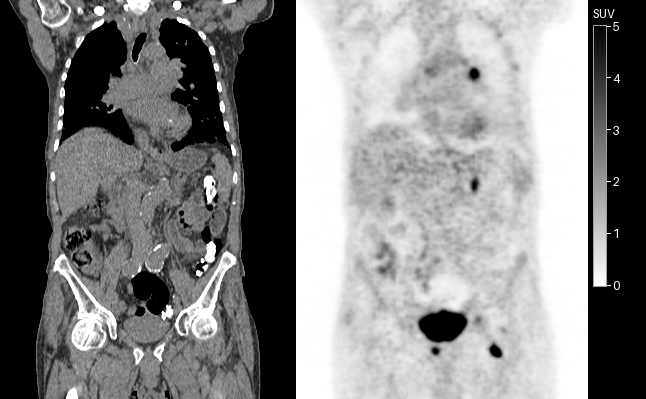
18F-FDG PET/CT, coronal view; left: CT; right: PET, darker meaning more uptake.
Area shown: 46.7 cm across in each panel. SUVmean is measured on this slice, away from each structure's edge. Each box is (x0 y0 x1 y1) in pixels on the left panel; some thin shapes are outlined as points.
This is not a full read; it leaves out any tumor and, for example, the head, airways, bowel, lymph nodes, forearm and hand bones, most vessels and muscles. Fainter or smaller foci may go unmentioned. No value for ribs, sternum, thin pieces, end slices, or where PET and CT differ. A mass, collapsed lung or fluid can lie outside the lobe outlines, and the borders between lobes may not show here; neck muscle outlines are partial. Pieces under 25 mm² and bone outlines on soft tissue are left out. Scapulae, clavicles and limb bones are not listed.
The plane lies in the middle of the trunk.
Structures:
- Left adrenal gland: (175 185 180 194)
- Liver: (55 127 143 216); SUVmean 1.6
- Left lower lobe: (172 105 227 149); SUVmean 1.0
- Right lower lobe: (60 111 132 143); SUVmean 0.7
- Right middle lobe: (64 101 117 119); SUVmean 0.7
- Left upper lobe: (159 19 218 108); SUVmean 0.7
- Right upper lobe: (64 22 124 106); SUVmean 0.5
- Pancreas: (175 182 181 190) and (191 178 195 183); overlapped by the focus
- Spleen: (212 152 231 198); SUVmean 1.6
- Stomach: (165 146 205 171); SUVmean 1.5
- Myocardium: (167 111 190 138); SUVmean 2.5
- Left atrium: (126 94 171 126); SUVmean 1.5
- Aorta: (139 176 169 222) and (146 43 164 59) and (146 232 150 244); SUVmean 1.6
- Left iliac or femoral artery: (144 244 166 271) and (172 294 179 302); SUVmean 1.2
- Right iliac or femoral artery: (123 259 141 274) and (111 292 116 302); SUVmean 1.5
- Left iliac or femoral vein: (173 303 180 312)
- Right iliac or femoral vein: (111 303 119 314) and (132 251 141 259); SUVmean 1.3
- Inferior vena cava: (123 170 146 246) and (125 146 135 156); SUVmean 1.3
- Portal and splenic vein: (178 176 185 181)
- Pulmonary artery: (111 75 150 100) and (150 64 165 78); SUVmean 1.4
- Left gluteus medius: (233 288 238 301)
- Right gluteus medius: (45 281 61 332); SUVmean 1.1
- Left gluteus minimus: (219 272 232 316); SUVmean 0.8
- Right gluteus minimus: (60 277 74 332); SUVmean 0.7
- Left iliopsoas: (170 266 215 304) and (205 335 222 359); SUVmean 1.0
- Right iliopsoas: outline 120,242 124,245 124,258 110,294 110,304 108,308 105,308 99,304 95,296 82,284 74,270 96,283 101,276 109,253 and (78 354 89 368); SUVmean 1.0
- Left hip bone: outline 224,251 231,253 234,257 234,263 225,270 220,279 211,312 200,314 192,327 187,328 187,334 179,334 174,327 176,318 182,309 199,299 216,271 and (153 343 163 361); SUVmean 1.3
- Right hip bone: outline 62,253 81,284 87,288 99,305 110,311 115,320 115,338 111,338 109,328 106,325 100,325 96,321 79,321 78,300 66,277 57,269 54,271 55,260 and (133 347 143 362); SUVmean 1.3 away from the focus
- Vertebra: (116 0 122 1) and (126 0 149 10); SUVmean 1.5
- Right ribs: (92 21 102 29) and (76 37 83 48) and (65 60 70 66) and (62 73 65 80) and (60 88 63 96) and (59 107 63 115) and (58 122 61 130) and (54 140 58 151) and (51 172 54 179)
- Left ribs: (177 19 188 25) and (198 32 204 38) and (209 47 214 55) and (214 64 218 70) and (217 82 220 91) and (219 101 223 111) and (224 122 228 130) and (231 146 234 154) and (233 172 235 183)
There is a focus of increased uptake in the chest, left of the midline, next to the left upper lobe (peak above SUV 5, the top of the scale), at (171 67 183 81). A focus of increased uptake lies in the right hip bone, at (136 348 141 353); peak above SUV 5, the top of the scale. A focus of increased uptake lies at the edge of the pancreas, at (176 180 180 190); peak above SUV 5, the top of the scale. There is a focus of increased uptake in the chest, near the midline, next to the pulmonary artery (peak SUV 3.1 in this picture), at (129 67 138 74).
There is also increased uptake at (123 311 169 342) and (194 345 204 357) (highest among them: peak above SUV 5, the top of the scale).